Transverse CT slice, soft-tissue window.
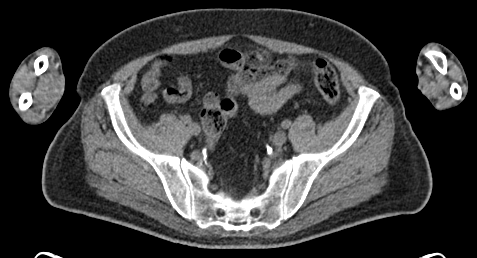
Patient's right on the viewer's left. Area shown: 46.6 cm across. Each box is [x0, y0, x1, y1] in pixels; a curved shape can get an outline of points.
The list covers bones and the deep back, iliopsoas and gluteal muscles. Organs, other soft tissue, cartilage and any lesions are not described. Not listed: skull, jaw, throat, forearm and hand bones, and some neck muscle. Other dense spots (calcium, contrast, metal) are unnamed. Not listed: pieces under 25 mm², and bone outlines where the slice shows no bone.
Pelvis.
| Structure | Location |
|---|---|
| left ilium | outline 362,86 377,92 378,97 367,112 357,137 318,170 301,205 285,219 282,201 293,169 291,161 302,153 323,152 344,134 358,114 359,87 |
| right ilium | outline 113,84 120,86 118,102 133,137 159,155 178,158 189,189 190,211 187,217 171,205 154,167 146,158 131,151 114,129 102,95 102,90 |
| sacrum | [181, 163, 290, 231] |
| left gluteus maximus | outline 375,178 380,178 383,185 371,197 325,215 304,228 285,229 291,220 318,201 |
| right gluteus maximus | outline 88,176 106,179 172,210 189,221 195,231 181,231 132,206 107,199 90,185 |
| left gluteus medius | outline 382,113 389,115 392,123 391,143 383,165 311,197 311,189 322,175 367,142 |
| right gluteus medius | outline 87,121 97,127 114,152 155,176 163,187 161,195 147,194 123,180 94,172 88,166 82,148 82,127 |
| left gluteus minimus | outline 372,118 374,118 374,125 363,145 346,157 333,162 335,156 352,145 |
| right gluteus minimus | outline 99,104 104,107 113,132 141,162 114,149 105,140 96,112 |
| left iliopsoas | [287, 96, 358, 152] |
| right iliopsoas | [124, 106, 187, 154] |